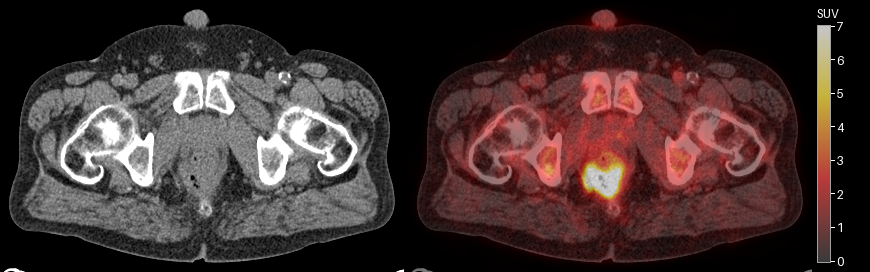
FDG PET/CT, axial slice; left: CT; right: fused PET/CT.
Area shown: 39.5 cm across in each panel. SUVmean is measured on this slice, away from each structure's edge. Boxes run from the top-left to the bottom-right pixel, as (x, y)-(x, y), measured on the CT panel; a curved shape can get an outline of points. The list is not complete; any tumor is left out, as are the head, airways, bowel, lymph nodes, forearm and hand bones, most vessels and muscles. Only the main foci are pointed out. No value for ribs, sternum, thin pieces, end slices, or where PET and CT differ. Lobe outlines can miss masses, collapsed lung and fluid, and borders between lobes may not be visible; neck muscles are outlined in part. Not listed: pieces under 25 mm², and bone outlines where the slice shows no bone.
Pelvic level.
Outlined structures:
- Left femoral artery: (279, 71)-(289, 82)
- Right femoral artery: (112, 74)-(121, 85)
- Left femoral vein: (267, 73)-(275, 82)
- Right femoral vein: (124, 74)-(137, 87)
- Left gluteus maximus: (223, 177)-(372, 238); mean SUV 0.8
- Right gluteus maximus: (35, 182)-(185, 241); mean SUV 0.8
- Left iliopsoas muscle: (292, 79)-(325, 110); mean SUV 1.1
- Right iliopsoas muscle: (87, 82)-(115, 101); mean SUV 0.9
- Left ischium: (256, 136)-(292, 184); mean SUV 2.3
- Left pubis: (206, 73)-(234, 115); mean SUV 2.4
- Right acetabulum and ischium: (115, 133)-(152, 185); mean SUV 2.5
- Right pubis: (173, 71)-(202, 113); mean SUV 2.4
- Coccyx or lowest sacrum: (201, 205)-(211, 215)
- Left femur: (277, 105)-(357, 175); mean SUV 1.2
- Right femur: (61, 104)-(135, 183); mean SUV 1.1
There is increased uptake outside the named organs at (174, 162)-(215, 198) (peak above the display maximum of SUV 7).